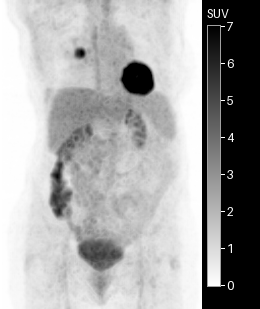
FDG PET of the trunk, maximum intensity projection, seen from the front, from the shoulders to the upper thighs; darker means more uptake.
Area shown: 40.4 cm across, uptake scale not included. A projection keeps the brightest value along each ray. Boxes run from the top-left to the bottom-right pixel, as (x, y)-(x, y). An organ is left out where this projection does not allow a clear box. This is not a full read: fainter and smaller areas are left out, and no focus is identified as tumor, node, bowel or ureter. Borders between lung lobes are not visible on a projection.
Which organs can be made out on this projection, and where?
From top to bottom:
- Heart: (89, 56)-(155, 99); peak over SUV 7, where the scale ends
- Liver: (45, 86)-(147, 158); projected value about SUV 2.9
- Spleen: (127, 89)-(176, 143); projected value about SUV 2.2
- Left kidney: (120, 106)-(148, 156); peak SUV 4.7 in this picture
- Right kidney: (55, 122)-(94, 170); peak SUV 5.7 in this picture
- Urinary bladder: (77, 236)-(124, 272); peak SUV 5.4 in this picture
There is a focus of increased uptake in the chest, right of the midline (peak over SUV 7, where the scale ends), at (74, 47)-(86, 59). A focus of increased uptake lies over the liver, at (66, 140)-(72, 147); peak SUV 4.9 in this picture.
There is also increased uptake at (50, 165)-(72, 216) on this projection (peak SUV 6.8 in this picture).